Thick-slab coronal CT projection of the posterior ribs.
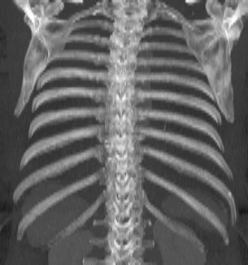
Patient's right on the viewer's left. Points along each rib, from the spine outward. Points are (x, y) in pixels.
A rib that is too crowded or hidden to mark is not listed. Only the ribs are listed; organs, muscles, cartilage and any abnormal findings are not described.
Right 2nd rib: (81, 14)
Right 3rd rib: (100, 23) (79, 24)
Right 4th rib: (97, 40) (77, 36)
Right 5th rib: (94, 57) (73, 54)
Right 6th rib: (92, 75) (71, 73) (50, 75)
Right 7th rib: (91, 92) (70, 91) (49, 95)
Right 8th rib: (91, 111) (70, 113) (50, 117)
Right 9th rib: (91, 130) (71, 136) (50, 144)
Right 10th rib: (92, 152) (71, 161) (51, 170)
Right 11th rib: (93, 178) (73, 187) (52, 200)
Right 12th rib: (94, 207) (74, 225) (53, 241)
Left 1st rib: (161, 6)
Left 2nd rib: (160, 15)
Left 3rd rib: (157, 30) (178, 33)
Left 4th rib: (154, 45) (175, 47)
Left 5th rib: (152, 61) (172, 61) (192, 65)
Left 6th rib: (150, 76) (171, 77) (191, 81)
Left 7th rib: (149, 93) (170, 96) (191, 100)
Left 8th rib: (150, 113) (170, 116) (191, 122)
Left 9th rib: (150, 131) (171, 137) (192, 145)
Left 10th rib: (150, 151) (172, 161) (193, 170)
Left 11th rib: (152, 176) (173, 189) (194, 204)
Left 12th rib: (153, 210) (174, 226) (195, 240)